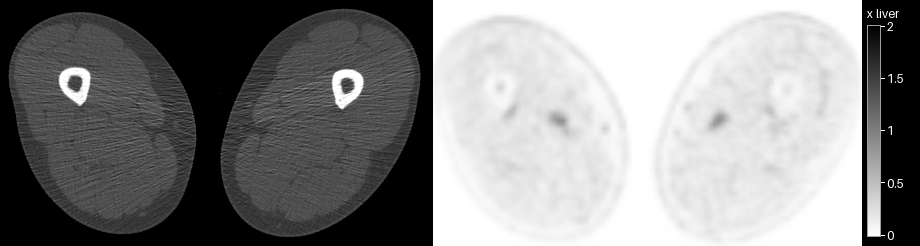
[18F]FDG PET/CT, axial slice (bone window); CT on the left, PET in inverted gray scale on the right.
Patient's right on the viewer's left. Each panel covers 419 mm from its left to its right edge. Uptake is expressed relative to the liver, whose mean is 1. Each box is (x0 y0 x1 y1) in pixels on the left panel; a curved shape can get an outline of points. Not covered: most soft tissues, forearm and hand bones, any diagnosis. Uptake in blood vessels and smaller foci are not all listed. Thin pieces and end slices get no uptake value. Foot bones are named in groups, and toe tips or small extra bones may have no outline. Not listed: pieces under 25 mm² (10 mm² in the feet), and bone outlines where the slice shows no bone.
Thighs.
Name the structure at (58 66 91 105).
Right femur, mean uptake 0.1 times the liver's.
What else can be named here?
Left femur: (330 68 364 109); mean uptake 0.1 times the liver's